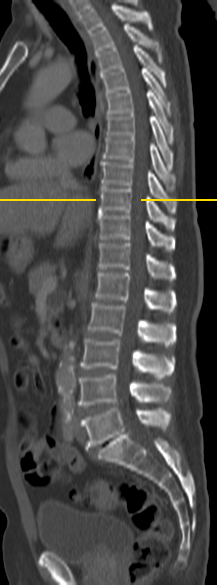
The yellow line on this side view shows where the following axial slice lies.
The slice is at T10.
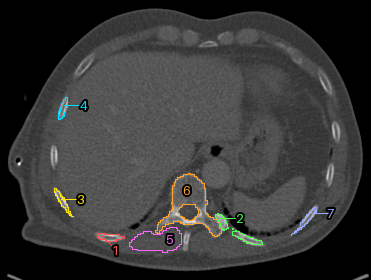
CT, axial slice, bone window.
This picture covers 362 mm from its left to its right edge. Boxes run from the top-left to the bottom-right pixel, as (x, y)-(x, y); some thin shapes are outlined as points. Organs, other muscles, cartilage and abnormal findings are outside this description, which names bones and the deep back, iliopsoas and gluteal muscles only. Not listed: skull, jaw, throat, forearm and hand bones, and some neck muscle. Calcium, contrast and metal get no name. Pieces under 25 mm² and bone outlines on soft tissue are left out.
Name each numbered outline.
1: right 10th rib
2: left 10th rib
3: right 9th rib
4: right 7th rib
5: right deep back muscles
6: T10 vertebra
7: left 9th rib
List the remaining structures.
Part of T9: (183, 230)-(190, 249)
Left 6th rib: (319, 71)-(331, 95)
Left 7th rib: (332, 122)-(339, 142)
Left 8th rib: (326, 163)-(333, 186)
Right 6th rib: (74, 54)-(93, 76)
Right 8th rib: (51, 147)-(57, 169)
Left deep back muscles: (191, 228)-(244, 256)